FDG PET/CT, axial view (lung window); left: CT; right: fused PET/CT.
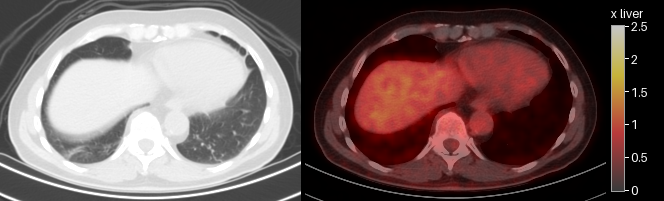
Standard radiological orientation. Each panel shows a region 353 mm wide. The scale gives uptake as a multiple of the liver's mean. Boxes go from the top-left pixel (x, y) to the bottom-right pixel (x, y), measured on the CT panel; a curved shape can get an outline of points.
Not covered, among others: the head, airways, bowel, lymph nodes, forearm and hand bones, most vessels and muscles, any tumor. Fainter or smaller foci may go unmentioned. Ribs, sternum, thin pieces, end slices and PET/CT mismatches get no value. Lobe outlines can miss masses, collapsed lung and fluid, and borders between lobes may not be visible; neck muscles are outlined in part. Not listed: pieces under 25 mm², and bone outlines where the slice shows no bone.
Lower chest and upper abdomen.
[{"structure": "liver", "location": "(50, 62) to (148, 132)", "uptake": "mean uptake on this slice 1.0 times the whole liver's mean"}, {"structure": "left lower lobe", "location": "(177, 69) to (266, 164)", "uptake": "mean uptake 0.2 times the liver's"}, {"structure": "right lower lobe", "location": "outline (66, 56) (79, 60) (63, 72) (48, 99) (48, 119) (55, 129) (73, 138) (88, 138) (106, 130) (131, 111) (120, 142) (106, 159) (88, 164) (69, 161) (46, 138) (41, 124) (41, 103) (59, 62)", "uptake": "mean uptake 0.4 times the liver's"}, {"structure": "right middle lobe", "location": "(67, 37) to (131, 61)", "uptake": "mean uptake 0.2 times the liver's"}, {"structure": "left upper lobe", "location": "outline (208, 31) (214, 31) (234, 40) (245, 49) (246, 55) (253, 58) (258, 68) (250, 70) (247, 68) (245, 56) (242, 56) (229, 43) (224, 42) (218, 36) (213, 36)"}, {"structure": "myocardium", "location": "(189, 55) to (244, 106)"}, {"structure": "left ventricle", "location": "(209, 62) to (239, 92)"}, {"structure": "right ventricle", "location": "(157, 42) to (228, 87)", "uptake": "mean uptake 0.6 times the liver's"}, {"structure": "aorta", "location": "(164, 111) to (188, 135)", "uptake": "mean uptake 0.8 times the liver's"}, {"structure": "inferior vena cava", "location": "(130, 85) to (154, 103)", "uptake": "mean uptake 0.8 times the liver's"}, {"structure": "left deep back muscles", "location": "(150, 159) to (199, 179)", "uptake": "mean uptake 0.3 times the liver's"}, {"structure": "right deep back muscles", "location": "(98, 157) to (140, 178)", "uptake": "mean uptake 0.4 times the liver's"}, {"structure": "sternum", "location": "(149, 36) to (164, 42)"}, {"structure": "vertebrae (parts of two levels)", "location": "(128, 113) to (163, 153) and (135, 153) to (162, 169)", "uptake": "mean uptake 0.8 times the liver's"}, {"structure": "right ribs", "location": "(80, 34) to (90, 42) and (48, 57) to (59, 78) and (36, 90) to (42, 107) and (35, 117) to (40, 131) and (112, 137) to (129, 158) and (41, 139) to (50, 151) and (64, 162) to (86, 171)"}, {"structure": "left ribs", "location": "(249, 48) to (263, 69) and (265, 83) to (271, 97) and (264, 109) to (269, 122) and (247, 134) to (259, 149) and (162, 138) to (177, 157) and (208, 162) to (230, 171)"}]